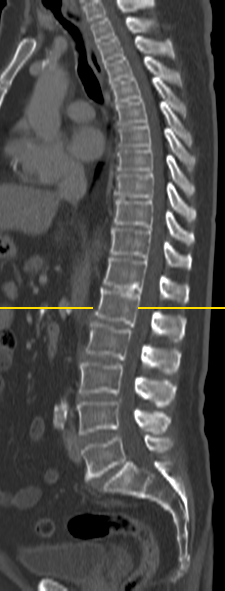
The yellow line on this side view shows where the following axial slice lies.
Level: L1.
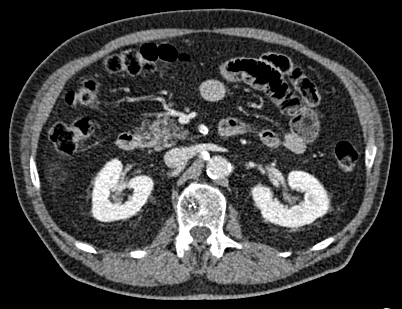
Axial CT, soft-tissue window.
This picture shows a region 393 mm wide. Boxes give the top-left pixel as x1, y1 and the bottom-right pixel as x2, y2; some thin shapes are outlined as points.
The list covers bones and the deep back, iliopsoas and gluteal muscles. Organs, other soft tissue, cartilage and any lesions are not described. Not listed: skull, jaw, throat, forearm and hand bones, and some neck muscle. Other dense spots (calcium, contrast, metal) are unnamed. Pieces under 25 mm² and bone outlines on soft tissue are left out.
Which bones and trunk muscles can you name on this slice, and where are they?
| Structure | Location |
|---|---|
| L1 | x1=175 y1=184 x2=240 y2=256 |
| left rib 10 | x1=366 y1=147 x2=374 y2=166 |
| left rib 11 | x1=312 y1=237 x2=333 y2=249 |
| left rib 12 | x1=280 y1=253 x2=290 y2=256 |
| right rib 10 | x1=31 y1=156 x2=37 y2=186 |
| right rib 11 | x1=75 y1=242 x2=94 y2=252 |
| right rib 12 | x1=131 y1=251 x2=144 y2=256 |
| left paraspinal muscles | x1=208 y1=250 x2=284 y2=281 |
| right paraspinal muscles | x1=103 y1=251 x2=193 y2=281 |
| left psoas muscle | x1=231 y1=214 x2=237 y2=232 |
| right psoas muscle | x1=165 y1=219 x2=173 y2=233 |